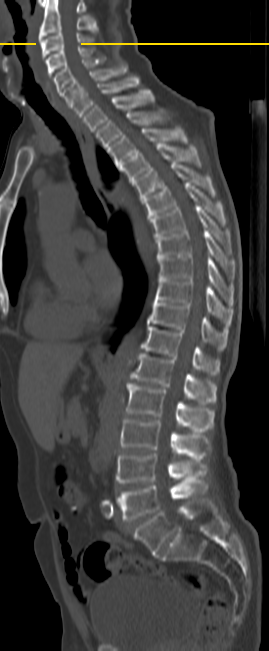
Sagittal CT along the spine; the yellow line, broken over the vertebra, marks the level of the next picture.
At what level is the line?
The slice is at C3.
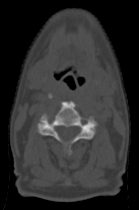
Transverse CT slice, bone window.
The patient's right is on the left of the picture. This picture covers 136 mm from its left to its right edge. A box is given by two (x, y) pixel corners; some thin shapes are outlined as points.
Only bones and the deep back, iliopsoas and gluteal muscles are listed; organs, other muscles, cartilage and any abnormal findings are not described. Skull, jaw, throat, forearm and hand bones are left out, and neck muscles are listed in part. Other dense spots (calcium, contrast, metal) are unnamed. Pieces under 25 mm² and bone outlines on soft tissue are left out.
Labeled structures:
- C3 vertebra: outline (70, 101) (81, 117) (80, 123) (89, 126) (88, 118) (93, 117) (96, 125) (93, 136) (77, 139) (68, 154) (63, 143) (50, 134) (40, 134) (37, 126) (44, 114) (47, 123) (52, 123) (62, 103)